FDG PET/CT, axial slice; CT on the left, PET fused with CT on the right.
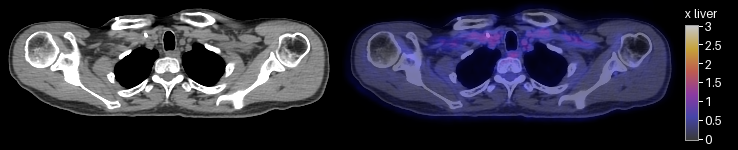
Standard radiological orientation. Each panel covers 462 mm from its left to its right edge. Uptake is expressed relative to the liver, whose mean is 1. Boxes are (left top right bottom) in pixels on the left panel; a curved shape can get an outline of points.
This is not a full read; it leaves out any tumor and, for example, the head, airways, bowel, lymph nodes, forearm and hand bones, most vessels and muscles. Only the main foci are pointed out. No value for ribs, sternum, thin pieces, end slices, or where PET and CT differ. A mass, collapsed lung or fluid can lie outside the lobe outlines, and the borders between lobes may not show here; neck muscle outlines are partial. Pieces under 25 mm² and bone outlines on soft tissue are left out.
The slice passes through the thoracic inlet.
Left upper lobe, (182 45 222 84), mean uptake 0.1 times the liver's. Right upper lobe (116 49 156 86): mean uptake 0.2 times the liver's. Right thyroid lobe: (158 28 165 37). Left deep back muscles (171 87 190 103): mean uptake 0.3 times the liver's. Right deep back muscles, (145 86 164 102), mean uptake 0.3 times the liver's. The left clavicle is at (182 13 214 26), mean uptake 0.2 times the liver's. Right clavicle, (111 18 146 29), mean uptake 0.2 times the liver's. Left humerus (275 33 309 67): mean uptake 0.2 times the liver's. Right humerus, (25 31 59 67), mean uptake 0.1 times the liver's. The left scapula is at outline 272,52 284,66 283,70 271,71 265,82 244,96 240,107 235,107 234,103 228,99 217,103 221,94 231,94 249,87 255,81 261,65, mean uptake 0.3 times the liver's. Right scapula, outline 66,33 72,34 75,39 79,54 80,82 97,95 109,101 117,101 118,106 108,107 81,87 67,82 62,70 51,70 50,67 59,53 68,53 73,49 70,40 64,35, mean uptake 0.4 times the liver's. Vertebrae (parts of two levels) (155 57 179 73) and outline 181,76 182,79 173,84 168,96 165,87 160,82 152,79 152,77 157,77 165,81 170,81 and (182 82 190 90) and (146 84 151 91): mean uptake 0.6 times the liver's. Right ribs: (120 50 131 58) and (108 74 114 82) and outline 145,80 147,80 144,88 131,94 130,96 122,96 118,92 131,89. Left ribs: (205 45 219 53) and (226 64 233 76) and (188 80 224 93).